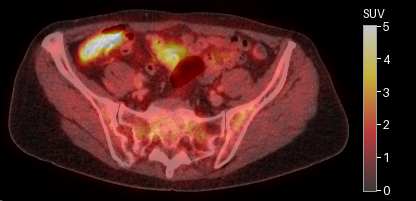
18F-FDG PET/CT, transverse slice; PET fused with CT.
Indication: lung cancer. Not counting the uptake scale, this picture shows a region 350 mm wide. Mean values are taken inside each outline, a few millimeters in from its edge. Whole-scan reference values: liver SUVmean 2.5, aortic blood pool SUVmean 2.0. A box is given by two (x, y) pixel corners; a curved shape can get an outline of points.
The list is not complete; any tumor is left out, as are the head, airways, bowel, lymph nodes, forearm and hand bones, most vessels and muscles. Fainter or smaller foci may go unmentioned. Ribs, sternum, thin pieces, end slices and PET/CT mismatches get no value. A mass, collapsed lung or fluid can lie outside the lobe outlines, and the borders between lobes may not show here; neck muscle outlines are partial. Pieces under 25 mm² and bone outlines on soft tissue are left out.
Pelvic level.
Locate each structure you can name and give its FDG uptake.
Left iliac artery: (218, 85)-(223, 90). Right iliac artery at (136, 72)-(144, 79). Left iliac vein: (210, 94)-(224, 105). The right iliac vein is at (134, 79)-(141, 88). Left deep back muscles: (176, 168)-(198, 179). Right deep back muscles (136, 160)-(163, 178): SUVmean about 0.9. Left gluteus maximus, outline (290, 128) (300, 128) (294, 139) (237, 170) (221, 173) (239, 154), SUVmean about 0.7. The right gluteus maximus is at outline (61, 120) (72, 123) (100, 143) (112, 162) (102, 161) (73, 141) (59, 125), SUVmean about 0.9. Left gluteus medius outline (305, 63) (309, 63) (315, 74) (314, 104) (309, 113) (270, 128) (242, 148) (242, 139) (251, 123) (295, 88): SUVmean about 1.0. Right gluteus medius, outline (41, 63) (53, 69) (95, 112) (103, 129) (103, 138) (97, 138) (68, 118) (48, 99) (37, 76) (37, 66), SUVmean about 1.1. The left gluteus minimus is at outline (296, 51) (303, 59) (303, 64) (294, 85) (278, 101) (268, 104) (281, 90) (291, 54), SUVmean about 1.0. The left iliopsoas is at outline (281, 48) (284, 48) (283, 55) (260, 95) (246, 102) (228, 95) (221, 84) (225, 72) (244, 69) (253, 82) (275, 61), SUVmean about 1.2. The right iliopsoas is at (73, 63)-(133, 96), SUVmean about 1.3. Left ilium outline (288, 42) (295, 45) (290, 51) (280, 90) (253, 114) (232, 156) (220, 167) (214, 167) (227, 138) (227, 112) (261, 95) (275, 75): SUVmean about 1.8. Right ilium outline (56, 31) (63, 32) (64, 53) (78, 79) (96, 96) (117, 103) (115, 130) (124, 137) (124, 148) (132, 157) (129, 165) (122, 165) (113, 158) (97, 109) (59, 70) (51, 52) (42, 45) (45, 37): SUVmean about 1.5. The sacrum is at (118, 106)-(224, 178), SUVmean about 1.9.
There is also increased uptake at (82, 33)-(121, 57) (peak over SUV 5, where the scale ends), outside the named organs. Uptake is also increased at (165, 48)-(177, 60) (peak SUV 4.6 in this picture).